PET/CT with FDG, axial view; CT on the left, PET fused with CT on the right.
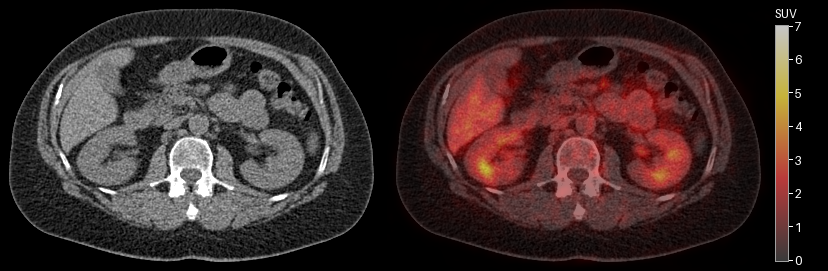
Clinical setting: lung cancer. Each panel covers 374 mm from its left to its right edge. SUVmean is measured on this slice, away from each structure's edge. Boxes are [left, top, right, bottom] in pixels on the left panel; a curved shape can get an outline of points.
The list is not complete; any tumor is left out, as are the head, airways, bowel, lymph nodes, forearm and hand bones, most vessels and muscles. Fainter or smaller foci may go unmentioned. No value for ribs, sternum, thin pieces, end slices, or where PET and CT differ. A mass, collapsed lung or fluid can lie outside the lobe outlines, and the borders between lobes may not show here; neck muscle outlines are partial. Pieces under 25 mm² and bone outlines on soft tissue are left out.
Abdomen.
[{"structure": "gallbladder", "location": "[95, 62, 119, 92]", "uptake": "SUVmean 1.2"}, {"structure": "left kidney", "location": "[240, 128, 304, 189]", "uptake": "SUVmean 2.5"}, {"structure": "right kidney", "location": "[77, 125, 136, 184]", "uptake": "SUVmean 2.6"}, {"structure": "liver", "location": "[60, 48, 133, 150]", "uptake": "SUVmean 2.4"}, {"structure": "pancreas", "location": "[148, 88, 176, 123]", "uptake": "SUVmean 1.3"}, {"structure": "spleen", "location": "[309, 135, 316, 150]"}, {"structure": "stomach", "location": "[159, 45, 230, 84]", "uptake": "SUVmean 0.5"}, {"structure": "aorta", "location": "[188, 115, 208, 134]", "uptake": "SUVmean 1.7"}, {"structure": "inferior vena cava", "location": "[163, 118, 181, 129]"}, {"structure": "left deep back muscles", "location": "[200, 190, 259, 227]", "uptake": "SUVmean 0.8"}, {"structure": "right deep back muscles", "location": "[115, 190, 185, 226]", "uptake": "SUVmean 0.7"}, {"structure": "left psoas", "location": "[216, 147, 233, 178]", "uptake": "SUVmean 0.8"}, {"structure": "right psoas", "location": "[149, 147, 165, 178]", "uptake": "SUVmean 0.8"}, {"structure": "vertebrae (parts of two levels)", "location": "outline 182,138 205,141 211,153 211,175 233,187 229,189 214,183 208,195 197,183 202,171 190,166 179,171 179,177 184,181 176,187 175,195 169,195 171,184 168,181 151,186 152,182 162,181 171,174 169,155 and [176, 185, 184, 195] and [199, 187, 204, 195] and [188, 205, 196, 214]", "uptake": "SUVmean 1.5"}, {"structure": "right ribs", "location": "[60, 151, 68, 167] and [100, 188, 114, 192]"}, {"structure": "left ribs", "location": "[320, 147, 328, 170] and [272, 193, 287, 200]"}]
Increased uptake in or close to the right kidney lies at [93, 162, 103, 174]; peak SUV 5.0 in this picture.